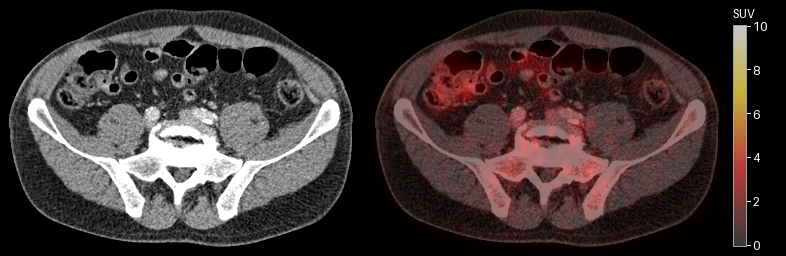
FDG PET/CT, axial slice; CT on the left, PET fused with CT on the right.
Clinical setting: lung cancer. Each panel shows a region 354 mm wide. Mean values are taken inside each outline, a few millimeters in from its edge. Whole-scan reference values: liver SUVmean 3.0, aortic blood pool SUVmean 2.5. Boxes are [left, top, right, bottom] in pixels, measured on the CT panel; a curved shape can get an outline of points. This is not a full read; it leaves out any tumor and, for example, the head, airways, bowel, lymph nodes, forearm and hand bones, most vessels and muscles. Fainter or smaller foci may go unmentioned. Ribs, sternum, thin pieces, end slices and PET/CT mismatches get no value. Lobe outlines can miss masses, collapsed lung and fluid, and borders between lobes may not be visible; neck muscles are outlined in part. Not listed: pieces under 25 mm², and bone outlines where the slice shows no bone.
Pelvis.
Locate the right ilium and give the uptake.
Outline 36,97 43,100 56,128 73,145 97,157 113,158 120,163 144,199 140,216 127,213 118,186 100,164 71,150 31,121 28,106; SUVmean 1.4.
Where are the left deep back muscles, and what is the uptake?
At [185, 192, 215, 227]; SUVmean 0.8.
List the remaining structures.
Left gluteus medius: [244, 131, 335, 208]; SUVmean 0.6
Right iliopsoas: [53, 105, 141, 154]; SUVmean 0.8
Right iliac artery: [145, 108, 158, 117]
Right deep back muscles: [145, 188, 173, 225]; SUVmean 0.8
Left iliac vein: [181, 109, 200, 124]
Right iliac vein: [144, 115, 157, 128]
Left iliopsoas: [219, 103, 317, 157]; SUVmean 0.8
Left ilium: outline 328,98 338,106 334,127 303,147 259,168 241,192 237,213 227,219 219,218 216,203 244,163 267,160 297,145 310,130 322,103; SUVmean 1.7
Left iliac artery: [194, 108, 217, 124]
Vertebra: [168, 128, 197, 136]
Right gluteus medius: outline 33,126 77,158 100,169 117,189 120,202 117,205 105,204 68,187 34,141; SUVmean 0.6
Sacrum: [119, 138, 241, 201]; SUVmean 1.9